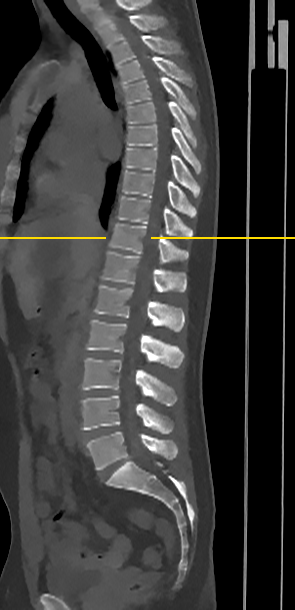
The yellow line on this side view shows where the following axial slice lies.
The line crosses the T11 vertebral body.
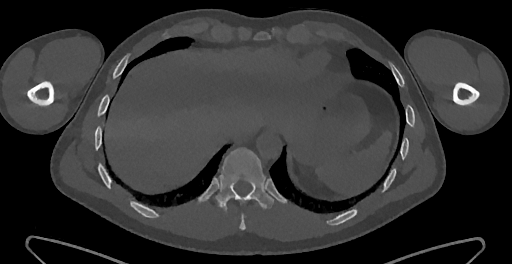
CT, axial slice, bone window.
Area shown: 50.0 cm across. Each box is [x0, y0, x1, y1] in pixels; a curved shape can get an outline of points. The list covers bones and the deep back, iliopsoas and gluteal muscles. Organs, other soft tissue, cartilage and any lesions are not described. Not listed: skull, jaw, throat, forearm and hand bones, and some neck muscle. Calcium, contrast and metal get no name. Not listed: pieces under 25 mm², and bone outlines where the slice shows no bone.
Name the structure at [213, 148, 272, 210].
T11 vertebra.
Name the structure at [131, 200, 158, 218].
Right 10th rib.
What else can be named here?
Right 9th rib: [98, 163, 111, 189]
Sternum: [255, 32, 269, 39]
Left 9th rib: [381, 168, 396, 192]
Left 8th rib: [400, 137, 408, 159]
Right 7th rib: [98, 94, 108, 115]
Right deep back muscles: [169, 203, 237, 235]
Left 7th rib: [406, 105, 414, 125]
Right humerus: [27, 79, 54, 106]
Right 6th rib: [114, 53, 130, 78]
Left deep back muscles: [248, 205, 319, 236]
Right 11th rib: [198, 178, 219, 201]
Left 6th rib: [389, 62, 404, 85]
Left 11th rib: [265, 179, 287, 202]
Left humerus: [453, 81, 479, 104]
Right 8th rib: [95, 126, 100, 149]
Left 10th rib: [327, 210, 357, 224]